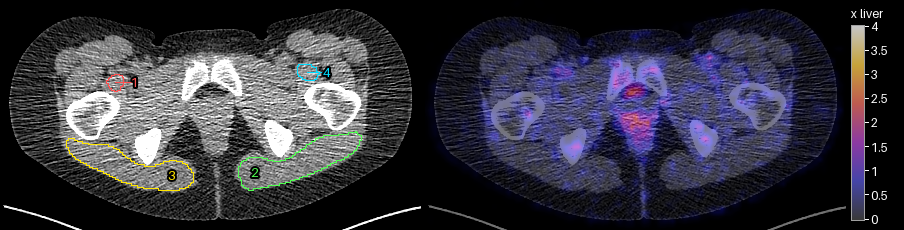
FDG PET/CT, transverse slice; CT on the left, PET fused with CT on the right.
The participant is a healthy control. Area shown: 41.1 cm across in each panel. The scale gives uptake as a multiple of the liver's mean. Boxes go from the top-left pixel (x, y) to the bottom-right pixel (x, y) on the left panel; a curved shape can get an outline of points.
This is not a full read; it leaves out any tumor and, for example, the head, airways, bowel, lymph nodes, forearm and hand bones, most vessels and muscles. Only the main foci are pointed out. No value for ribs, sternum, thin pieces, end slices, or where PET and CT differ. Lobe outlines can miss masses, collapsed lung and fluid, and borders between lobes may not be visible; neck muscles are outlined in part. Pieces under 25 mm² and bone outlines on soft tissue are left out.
Pelvic level.
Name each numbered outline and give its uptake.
1: right iliopsoas
2: left gluteus maximus, mean uptake 0.2 times the liver's
3: right gluteus maximus, mean uptake 0.2 times the liver's
4: left iliopsoas, mean uptake 0.4 times the liver's
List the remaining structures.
Left pubic bone: (211, 57) to (242, 96); mean uptake 0.8 times the liver's
Left ischium: (265, 120) to (293, 156); mean uptake 0.8 times the liver's
Right pubic bone: (181, 60) to (208, 100); mean uptake 1.2 times the liver's
Right ischium: (135, 127) to (160, 163); mean uptake 0.8 times the liver's
Left femur: (304, 82) to (360, 130); mean uptake 0.4 times the liver's
Right femur: (66, 91) to (119, 140); mean uptake 0.4 times the liver's
There is also increased uptake at (208, 114) to (223, 124) and (202, 89) to (214, 94) (highest among them: peak uptake 2.4 times the liver's mean).